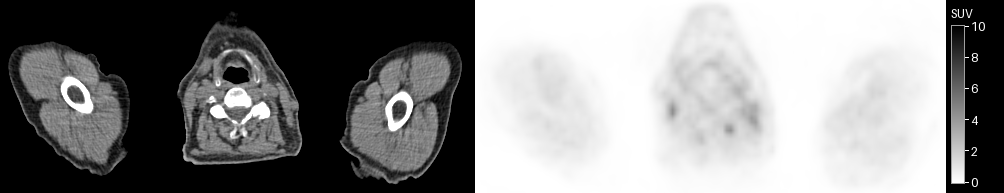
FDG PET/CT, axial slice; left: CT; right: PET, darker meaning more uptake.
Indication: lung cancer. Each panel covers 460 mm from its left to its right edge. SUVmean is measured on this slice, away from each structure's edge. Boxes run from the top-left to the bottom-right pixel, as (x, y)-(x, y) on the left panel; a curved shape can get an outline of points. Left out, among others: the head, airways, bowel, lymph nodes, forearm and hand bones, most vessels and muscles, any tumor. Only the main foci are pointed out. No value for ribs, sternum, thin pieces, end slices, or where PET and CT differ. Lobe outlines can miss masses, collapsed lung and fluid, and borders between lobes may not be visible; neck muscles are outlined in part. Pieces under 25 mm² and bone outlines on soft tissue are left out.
The slice passes through the middle of the neck.
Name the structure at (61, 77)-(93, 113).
Right humerus, mean SUV 1.3.
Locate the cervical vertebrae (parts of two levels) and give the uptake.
At (224, 87)-(248, 106) and (208, 97)-(214, 102) and (242, 103)-(268, 122) and (211, 106)-(227, 117) and (254, 112)-(268, 117) and (240, 127)-(247, 136) and (230, 129)-(237, 137); mean SUV 1.5.
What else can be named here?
Left humerus: (385, 91)-(412, 131); mean SUV 1.2
Focal uptake in the middle of the neck, far right of the midline, at (193, 101)-(202, 118): SUV up to 4.4 here. There is a focus of increased uptake in the middle of the neck, left of the midline, next to the spine (SUV up to 3.8 here), at (268, 103)-(283, 129). A focus of increased uptake lies in the middle of the neck, left of the midline, beside the spine, at (258, 86)-(267, 97); SUV up to 3.0 here.